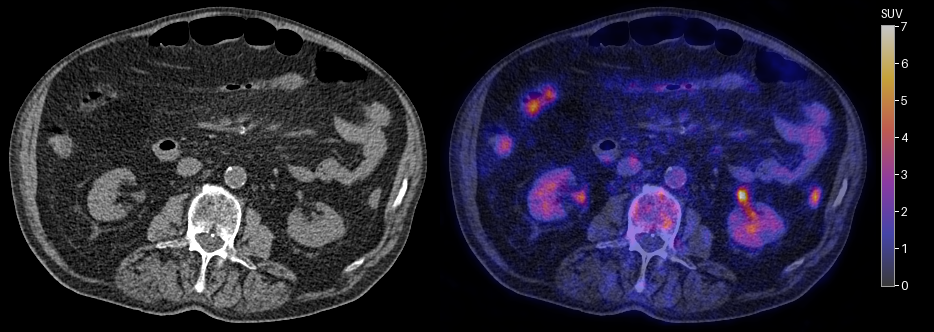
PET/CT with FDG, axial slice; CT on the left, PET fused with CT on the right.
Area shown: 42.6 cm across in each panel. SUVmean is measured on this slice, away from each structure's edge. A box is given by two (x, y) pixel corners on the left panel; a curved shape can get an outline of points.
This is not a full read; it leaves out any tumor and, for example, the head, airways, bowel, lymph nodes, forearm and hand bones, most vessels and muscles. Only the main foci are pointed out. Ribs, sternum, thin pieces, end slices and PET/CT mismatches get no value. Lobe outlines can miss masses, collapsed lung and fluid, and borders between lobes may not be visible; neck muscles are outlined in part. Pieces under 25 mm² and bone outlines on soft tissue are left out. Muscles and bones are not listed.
Abdominal level.
[{"structure": "left kidney", "location": "(287, 202)-(345, 246)", "uptake": "SUVmean 2.6"}, {"structure": "right kidney", "location": "(87, 168)-(134, 220)", "uptake": "SUVmean 2.7"}, {"structure": "aorta", "location": "(224, 165)-(246, 187)", "uptake": "SUVmean 1.9"}, {"structure": "inferior vena cava", "location": "(176, 157)-(201, 175)", "uptake": "SUVmean 1.8"}]
Increased uptake in or close to the left kidney lies at (298, 189)-(307, 204), (308, 209)-(314, 217) and (309, 226)-(314, 231); brightest of these: peak above SUV 7, the top of the scale.
There is also increased uptake at (89, 101)-(98, 112) and (373, 192)-(377, 200) (highest among them: peak SUV 5.6 in this picture), outside the named organs.